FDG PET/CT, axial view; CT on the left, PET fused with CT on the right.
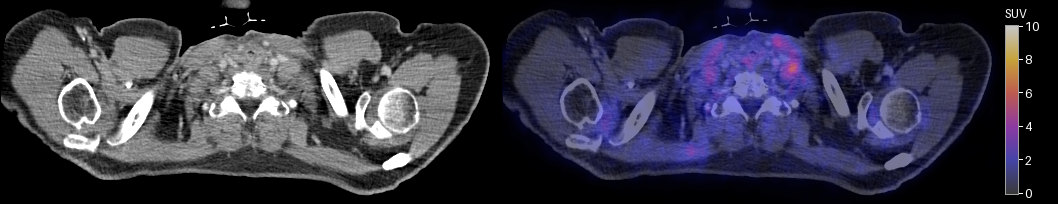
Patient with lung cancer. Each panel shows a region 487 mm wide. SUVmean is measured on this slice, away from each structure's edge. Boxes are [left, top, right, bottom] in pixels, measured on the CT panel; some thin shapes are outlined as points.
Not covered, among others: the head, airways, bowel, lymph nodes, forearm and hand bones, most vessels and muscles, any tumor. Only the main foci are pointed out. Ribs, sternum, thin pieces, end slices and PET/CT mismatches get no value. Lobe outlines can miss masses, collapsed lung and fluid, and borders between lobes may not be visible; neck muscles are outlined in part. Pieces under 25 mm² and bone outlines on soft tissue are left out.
Level of the thoracic inlet.
Right lobe of the thyroid at [225, 55, 235, 65]. Left paraspinal muscles [257, 115, 285, 146]: mean SUV 1.5. Right paraspinal muscles [212, 116, 242, 145]: mean SUV 1.6. The left clavicle is at [320, 68, 346, 114], mean SUV 0.6. The right clavicle is at outline 151,89 154,96 143,121 129,137 113,143 136,103, mean SUV 0.8. Left humerus, [378, 88, 418, 133], mean SUV 0.5. The right humerus is at [57, 78, 101, 131], mean SUV 0.6. The left scapula is at outline 365,96 368,97 364,110 365,121 372,124 378,119 394,135 381,138 366,129 353,128 357,103 and [383, 153, 409, 169], mean SUV 0.9. Right scapula [64, 132, 97, 152]: mean SUV 1.1. The vertebrae (parts of two levels) are at [231, 73, 265, 95] and [214, 89, 227, 92] and [224, 96, 245, 119] and [264, 98, 288, 115] and [252, 103, 271, 119] and [209, 103, 227, 115], mean SUV 1.6. The left rib is at [287, 100, 296, 106].
Focal uptake in the lower neck, left of the midline, at [285, 62, 295, 73]: SUV up to 5.7 here.